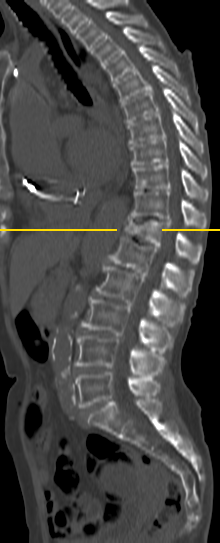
Sagittal CT along the spine; the yellow line, broken over the vertebra, marks the level of the next picture.
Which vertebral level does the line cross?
The slice is at T12.
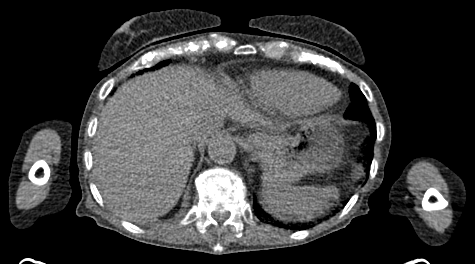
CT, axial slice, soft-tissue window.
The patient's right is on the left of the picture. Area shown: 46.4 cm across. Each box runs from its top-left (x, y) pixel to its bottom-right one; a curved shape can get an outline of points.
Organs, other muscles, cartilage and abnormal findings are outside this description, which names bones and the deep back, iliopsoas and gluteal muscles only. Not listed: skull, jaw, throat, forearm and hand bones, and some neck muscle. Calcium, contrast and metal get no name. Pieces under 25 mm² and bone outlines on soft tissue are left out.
[{"structure": "T12 vertebra", "location": "(194, 169) to (243, 237)"}, {"structure": "left 7th rib", "location": "(361, 82) to (370, 100)"}, {"structure": "left 8th rib", "location": "(376, 122) to (383, 140)"}, {"structure": "left 9th rib", "location": "(370, 159) to (377, 177)"}, {"structure": "left 10th rib", "location": "(341, 195) to (357, 215)"}, {"structure": "left 11th rib", "location": "(291, 230) to (307, 238)"}, {"structure": "left 12th rib", "location": "(243, 206) to (251, 219)"}, {"structure": "right 6th rib", "location": "(134, 61) to (142, 68)"}, {"structure": "right 7th rib", "location": "(101, 79) to (113, 98)"}, {"structure": "right 8th rib", "location": "(88, 118) to (96, 135)"}, {"structure": "right 9th rib", "location": "(85, 152) to (90, 169)"}, {"structure": "right 10th rib", "location": "(90, 184) to (101, 205)"}, {"structure": "right 11th rib", "location": "(122, 221) to (141, 232)"}, {"structure": "right 12th rib", "location": "(181, 206) to (198, 223)"}, {"structure": "sternum", "location": "(235, 45) to (255, 53)"}, {"structure": "left humerus", "location": "(422, 188) to (446, 210)"}, {"structure": "right humerus", "location": "(29, 160) to (49, 184)"}, {"structure": "left deep back muscles", "location": "(225, 229) to (277, 246)"}, {"structure": "right deep back muscles", "location": "(167, 227) to (213, 245)"}]